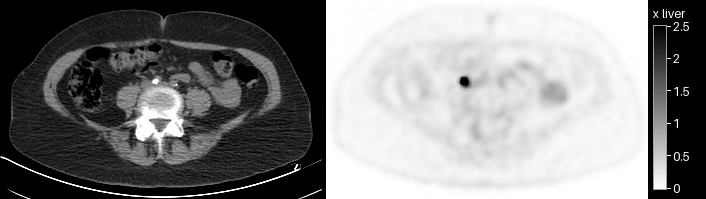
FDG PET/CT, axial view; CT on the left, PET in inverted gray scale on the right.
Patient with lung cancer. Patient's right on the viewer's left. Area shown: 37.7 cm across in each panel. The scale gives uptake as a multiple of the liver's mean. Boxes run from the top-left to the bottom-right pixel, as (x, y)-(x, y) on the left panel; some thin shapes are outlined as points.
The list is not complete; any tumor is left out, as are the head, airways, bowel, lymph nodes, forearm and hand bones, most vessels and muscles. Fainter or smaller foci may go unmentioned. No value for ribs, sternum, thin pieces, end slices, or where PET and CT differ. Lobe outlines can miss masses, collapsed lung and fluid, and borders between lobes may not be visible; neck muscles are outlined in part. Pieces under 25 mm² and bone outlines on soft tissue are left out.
Abdomen.
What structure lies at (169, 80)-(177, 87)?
Left common iliac artery.
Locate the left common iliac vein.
At (159, 83)-(166, 86).
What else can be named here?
Right common iliac artery: (153, 76)-(160, 83)
Vertebrae (parts of two levels): (164, 89)-(177, 97) and outline (174, 110) (181, 120) (181, 135) (175, 129) (168, 128) (172, 120) (169, 117) (148, 118) (152, 128) (147, 126) (142, 130) (142, 139) (136, 135) (136, 124) (125, 124) (141, 116) (143, 112) (166, 115) and (143, 127)-(151, 138) and (166, 128)-(177, 135) and (153, 130)-(161, 139)
Left paraspinal muscles: (165, 135)-(214, 162); about 0.3 x liver
Right paraspinal muscles: (108, 132)-(154, 164); about 0.3 x liver
Right common iliac vein: (143, 81)-(150, 87)
Left psoas muscle: (186, 90)-(209, 114); about 0.3 x liver
Right psoas muscle: (118, 85)-(138, 112); about 0.3 x liver
There is increased uptake outside the named organs at (134, 77)-(142, 85) (peak above the display maximum of 2.5 x liver).